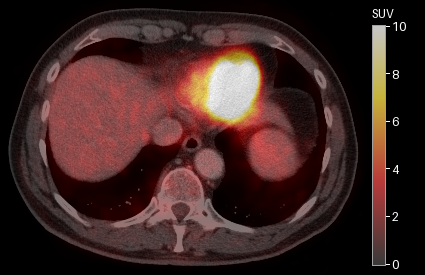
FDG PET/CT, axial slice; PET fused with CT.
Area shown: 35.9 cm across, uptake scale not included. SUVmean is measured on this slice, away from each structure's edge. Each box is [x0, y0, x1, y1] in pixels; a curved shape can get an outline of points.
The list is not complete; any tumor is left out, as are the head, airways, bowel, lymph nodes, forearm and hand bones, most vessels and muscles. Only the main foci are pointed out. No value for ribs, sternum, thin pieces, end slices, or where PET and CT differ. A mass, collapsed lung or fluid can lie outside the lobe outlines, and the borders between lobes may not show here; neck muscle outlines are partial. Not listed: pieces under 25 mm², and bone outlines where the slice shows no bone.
Lower chest and upper abdomen.
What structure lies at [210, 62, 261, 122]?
Myocardium, above SUV 10, the top of the scale.
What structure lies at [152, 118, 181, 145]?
Inferior vena cava, SUVmean 1.7, similar to the liver.
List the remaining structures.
Left deep back muscles: [186, 228, 246, 251]; SUVmean 0.6
Spleen: [250, 131, 295, 174]; SUVmean 2.6, above the liver
Right lower lobe: [47, 140, 178, 219]; SUVmean 0.7, well below the liver
Left upper lobe: [275, 51, 314, 90]; SUVmean 0.3, well below the liver
Right middle lobe: [75, 38, 140, 61]
Liver: [49, 57, 165, 179] and [253, 103, 280, 121]; SUVmean 2.0
Vertebrae (parts of two levels): [147, 168, 212, 228] and [173, 225, 185, 251]; SUVmean 1.5
Right deep back muscles: [112, 225, 174, 248]; SUVmean 0.6
Left lower lobe: outline 315,88 325,118 325,142 317,181 311,193 286,218 272,224 239,224 222,216 213,207 213,192 227,173 224,154 216,145 218,135 227,129 238,135 246,159 259,177 270,182 289,178 309,159 318,139 318,112 312,94 307,91; SUVmean 0.6, well below the liver
Right ribs: [75, 31, 97, 48] and [47, 63, 58, 81] and [42, 102, 48, 121] and [39, 140, 46, 165] and [56, 195, 89, 225] and outline 153,198 156,199 157,208 144,220 128,225 115,225 122,220 135,217 150,204
Left ventricle: [241, 74, 249, 82]
Left ribs: [272, 37, 294, 53] and [315, 71, 325, 88] and [324, 108, 331, 125] and [323, 149, 329, 171] and [289, 199, 314, 222] and outline 206,200 221,217 251,230 235,230 216,225 204,211
Aorta: [195, 149, 223, 177]; SUVmean 1.4, below the liver
Right ventricle: [173, 58, 234, 113]; SUVmean 6.9, well above the liver